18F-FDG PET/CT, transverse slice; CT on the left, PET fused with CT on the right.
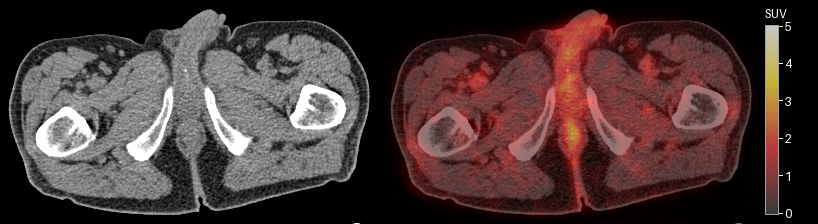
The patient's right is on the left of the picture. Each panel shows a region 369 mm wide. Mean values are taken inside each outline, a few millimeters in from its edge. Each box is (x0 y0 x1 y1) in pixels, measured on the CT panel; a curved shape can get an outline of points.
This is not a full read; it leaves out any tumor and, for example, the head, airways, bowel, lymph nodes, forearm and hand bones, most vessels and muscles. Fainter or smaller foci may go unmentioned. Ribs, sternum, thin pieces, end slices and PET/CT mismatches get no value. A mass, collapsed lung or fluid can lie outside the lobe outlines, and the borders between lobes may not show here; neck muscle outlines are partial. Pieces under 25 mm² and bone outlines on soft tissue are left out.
The slice passes through the pelvis.
Structures:
Left gluteus maximus: (227 137 342 189); SUVmean about 0.6
Right gluteus maximus: (44 162 168 196); SUVmean about 0.7
Left iliopsoas: (289 79 299 87)
Right iliopsoas: (70 94 83 107)
Left inferior pubic (ischiopubic) ramus and ischium: outline 204,88 213,94 223,121 250,139 243,152 229,150 218,135 204,101; SUVmean about 0.7
Right inferior pubic (ischiopubic) ramus and ischium: outline 170,87 173,103 159,144 148,158 137,160 127,149 127,144 155,123 163,107 164,94; SUVmean about 0.7
Left femur: (291 85 345 129); SUVmean about 0.5
Right femur: (35 107 94 157); SUVmean about 0.6